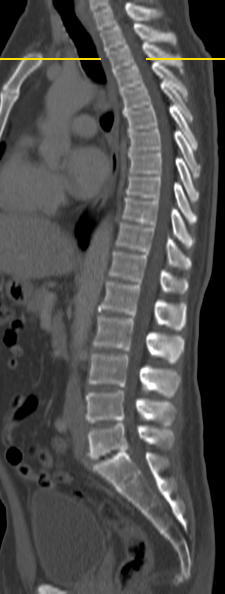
Sagittal CT along the spine; the yellow line, broken over the vertebra, marks the level of the next picture.
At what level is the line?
The slice is at T3.
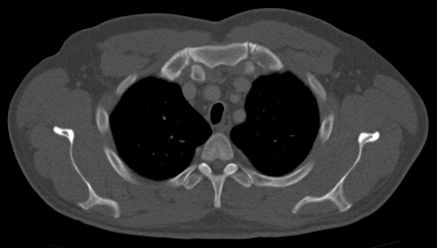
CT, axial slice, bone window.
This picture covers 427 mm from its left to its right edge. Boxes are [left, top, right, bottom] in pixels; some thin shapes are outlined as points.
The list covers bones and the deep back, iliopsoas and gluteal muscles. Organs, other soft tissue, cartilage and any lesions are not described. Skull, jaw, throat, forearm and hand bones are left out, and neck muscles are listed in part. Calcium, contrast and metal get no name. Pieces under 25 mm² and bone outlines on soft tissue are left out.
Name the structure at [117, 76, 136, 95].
Right rib 2.
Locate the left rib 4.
Outline 238,163 268,177 288,176 309,163 311,167 304,176 287,186 269,186 253,183.
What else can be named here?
Left rib 2: [308, 74, 325, 99]
Right rib 4: outline 104,148 108,148 116,154 131,178 136,182 129,181 115,170 107,158 and [168, 163, 198, 186]
Right rib 1: [160, 63, 172, 79]
Right clavicle: [190, 63, 205, 80]
Left rib 1: [266, 56, 282, 70]
Left clavicle: [244, 61, 254, 72]
Right scapula: outline 55,126 73,131 75,164 98,195 117,202 119,213 116,216 112,208 104,204 88,208 79,204 87,198 88,189 71,161 69,141 54,132
Left paraspinal muscles: [223, 180, 257, 209]
Right paraspinal muscles: [177, 180, 213, 209]
Sternum: [192, 42, 249, 67]
Right rib 3: [97, 108, 108, 133]
T3: [201, 133, 233, 159] and outline 235,168 236,170 223,180 219,194 219,206 215,206 214,185 211,179 201,171 219,176
Part of T4: [184, 174, 200, 189] and [234, 173, 250, 186] and [198, 163, 210, 172] and [224, 163, 236, 172]
Left rib 3: [320, 114, 333, 142]
Left scapula: outline 375,131 378,138 363,146 359,160 343,182 343,193 350,204 347,209 340,210 331,201 324,200 305,203 293,211 303,197 328,192 356,159 358,135